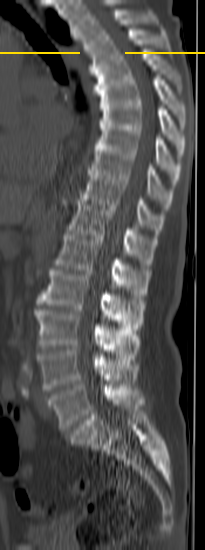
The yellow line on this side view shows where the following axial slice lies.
The slice is at T5.
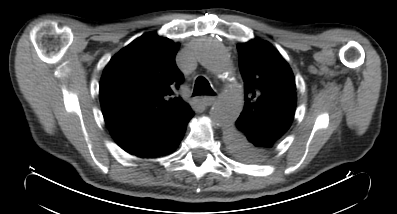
Axial CT, soft-tissue window.
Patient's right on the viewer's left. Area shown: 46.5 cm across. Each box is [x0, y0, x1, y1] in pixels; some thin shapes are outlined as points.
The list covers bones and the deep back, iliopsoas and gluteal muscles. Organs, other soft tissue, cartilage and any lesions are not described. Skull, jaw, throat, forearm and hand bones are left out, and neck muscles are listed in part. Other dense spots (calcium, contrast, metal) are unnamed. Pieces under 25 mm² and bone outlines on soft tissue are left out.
| Structure | Location |
|---|---|
| T5 | [186, 119, 214, 149] |
| part of T6 | [166, 153, 230, 176] |
| left rib 2 | [276, 45, 288, 60] |
| left rib 3 | [296, 75, 304, 91] |
| left rib 4 | [295, 105, 304, 121] |
| left rib 5 | [277, 136, 292, 155] |
| left rib 6 | outline 216,146 223,156 234,162 249,166 269,166 273,169 265,175 236,172 218,160 214,154 |
| right rib 2 | [125, 33, 141, 45] |
| right rib 3 | [97, 55, 109, 69] |
| right rib 4 | [91, 81, 97, 96] |
| right rib 5 | [94, 110, 103, 127] |
| right rib 6 | [107, 143, 136, 165] and outline 183,144 186,146 186,151 180,158 167,163 154,161 177,152 |
| sternum | [180, 14, 232, 36] |
| left humerus | [339, 40, 364, 67] |
| right humerus | [30, 21, 72, 63] |
| left scapula | outline 323,113 328,115 327,124 315,131 302,161 296,168 287,172 286,169 295,165 303,156 316,120 |
| right scapula | outline 63,88 75,94 91,149 96,159 106,167 105,171 95,162 91,154 77,114 67,109 and [55, 63, 67, 76] |
| left paraspinal muscles | [203, 173, 230, 188] |
| right paraspinal muscles | [163, 170, 194, 187] |